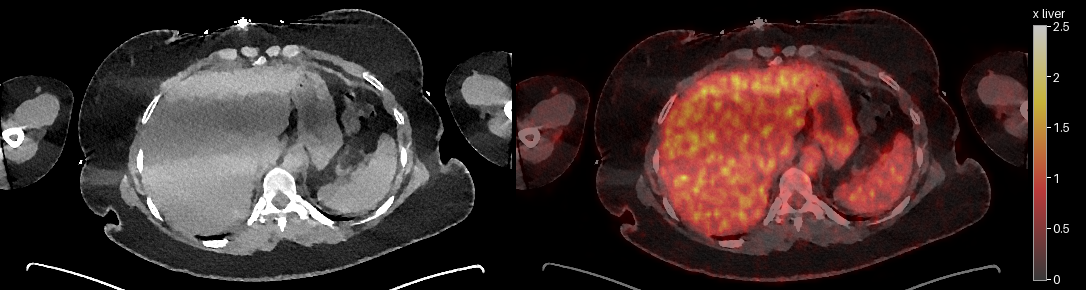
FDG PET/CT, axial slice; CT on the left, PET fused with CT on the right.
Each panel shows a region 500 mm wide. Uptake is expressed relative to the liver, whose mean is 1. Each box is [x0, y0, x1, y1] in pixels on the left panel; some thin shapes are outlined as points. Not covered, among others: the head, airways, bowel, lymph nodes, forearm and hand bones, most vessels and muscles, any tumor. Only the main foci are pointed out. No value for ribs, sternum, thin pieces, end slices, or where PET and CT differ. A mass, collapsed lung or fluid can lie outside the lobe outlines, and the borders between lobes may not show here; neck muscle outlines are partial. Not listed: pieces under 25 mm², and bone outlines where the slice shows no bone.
Abdominal level.
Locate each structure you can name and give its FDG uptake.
Outlined structures:
- Liver: [143, 64, 301, 235]; here 1.0 times the whole liver's mean
- Spleen: [318, 134, 397, 213]; mean uptake 0.8 times the liver's
- Stomach: [292, 70, 341, 167]; mean uptake 0.7 times the liver's
- Aorta: [284, 151, 304, 170]; mean uptake 0.9 times the liver's
- Inferior vena cava: [250, 156, 264, 167]
- Portal and splenic vein: [336, 165, 344, 176]
- Left deep back muscles: [286, 217, 337, 242]; mean uptake 0.2 times the liver's
- Right deep back muscles: [232, 220, 277, 251]; mean uptake 0.2 times the liver's
- Left humerus: [505, 101, 511, 120]
- Right humerus: [3, 127, 23, 147]; mean uptake 0.3 times the liver's
- Sternum: [258, 57, 267, 63]
- Vertebrae (parts of two levels): [258, 168, 307, 222] and [279, 219, 284, 230]; mean uptake 0.7 times the liver's
- Right ribs: [143, 95, 159, 122] and [137, 149, 142, 171] and [147, 197, 162, 219] and [246, 198, 264, 225] and [203, 239, 227, 247]
- Left ribs: [363, 72, 382, 88] and [394, 109, 402, 122] and [401, 148, 405, 165] and [363, 195, 393, 221] and [298, 196, 335, 225]